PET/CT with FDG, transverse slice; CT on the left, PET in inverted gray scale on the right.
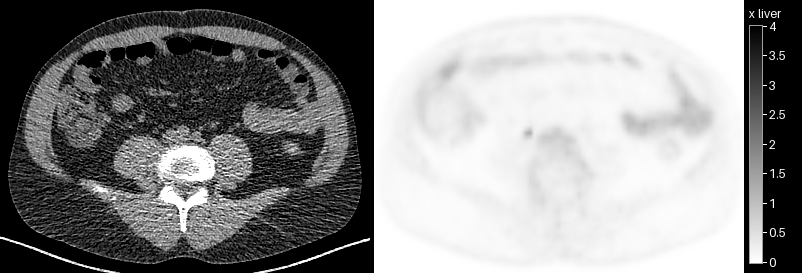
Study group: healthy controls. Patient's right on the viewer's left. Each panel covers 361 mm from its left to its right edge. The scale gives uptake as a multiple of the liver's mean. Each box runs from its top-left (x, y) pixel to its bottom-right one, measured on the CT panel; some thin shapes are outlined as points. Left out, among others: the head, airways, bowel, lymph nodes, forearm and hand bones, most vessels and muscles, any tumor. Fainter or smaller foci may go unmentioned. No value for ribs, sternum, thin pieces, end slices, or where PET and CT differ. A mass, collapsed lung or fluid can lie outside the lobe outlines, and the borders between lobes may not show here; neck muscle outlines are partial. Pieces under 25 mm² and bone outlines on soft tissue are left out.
The slice passes through the abdomen.
| Structure | Location | Uptake |
|---|---|---|
| left common iliac artery | (191, 131) to (202, 141) | - |
| right common iliac artery | (177, 125) to (188, 136) | - |
| left common iliac vein | (180, 137) to (188, 141) | - |
| right common iliac vein | (168, 134) to (174, 139) | - |
| left deep back muscles | (189, 200) to (247, 245) | mean uptake 0.2 times the liver's |
| right deep back muscles | (122, 199) to (178, 245) | mean uptake 0.2 times the liver's |
| left psoas | (211, 135) to (248, 185) | mean uptake 0.2 times the liver's |
| right psoas | (115, 137) to (158, 184) | mean uptake 0.2 times the liver's |
| right ilium | (94, 186) to (107, 191) | - |
| vertebrae (parts of two levels) | (159, 146) to (213, 181) and (160, 186) to (171, 199) and outline (169, 191) (174, 192) (183, 202) (187, 202) (197, 192) (205, 199) (205, 202) (191, 205) (185, 212) (184, 231) (180, 224) (179, 208) (174, 202) (165, 201) | - |